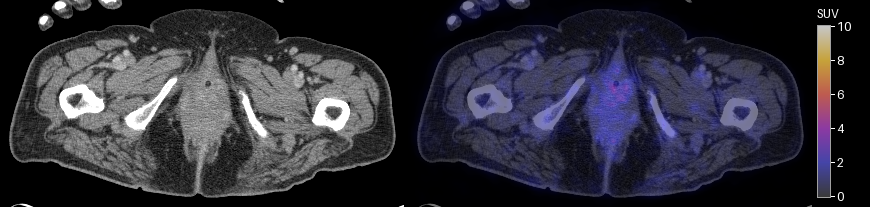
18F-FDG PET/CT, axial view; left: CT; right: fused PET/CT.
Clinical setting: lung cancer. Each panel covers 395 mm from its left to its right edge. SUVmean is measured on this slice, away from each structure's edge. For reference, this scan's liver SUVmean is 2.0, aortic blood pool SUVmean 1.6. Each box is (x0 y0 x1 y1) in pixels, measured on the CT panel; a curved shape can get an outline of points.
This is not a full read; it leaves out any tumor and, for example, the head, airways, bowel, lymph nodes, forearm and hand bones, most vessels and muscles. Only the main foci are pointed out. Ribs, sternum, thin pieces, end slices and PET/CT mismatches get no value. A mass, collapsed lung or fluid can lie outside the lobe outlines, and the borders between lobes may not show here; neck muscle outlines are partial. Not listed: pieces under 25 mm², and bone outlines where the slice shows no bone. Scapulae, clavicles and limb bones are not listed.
Pelvic level.
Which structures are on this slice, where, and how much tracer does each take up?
Left gluteus maximus (241 141 338 184): SUVmean about 0.6. Right gluteus maximus (55 128 152 175): SUVmean about 0.4. Left hip bone at outline 239,91 243,91 248,97 249,106 255,118 266,130 265,136 259,135 250,124. The right hip bone is at outline 172,77 177,80 143,129 133,129 125,123 125,116 149,104, SUVmean about 1.5.